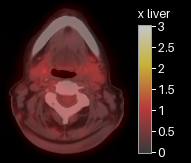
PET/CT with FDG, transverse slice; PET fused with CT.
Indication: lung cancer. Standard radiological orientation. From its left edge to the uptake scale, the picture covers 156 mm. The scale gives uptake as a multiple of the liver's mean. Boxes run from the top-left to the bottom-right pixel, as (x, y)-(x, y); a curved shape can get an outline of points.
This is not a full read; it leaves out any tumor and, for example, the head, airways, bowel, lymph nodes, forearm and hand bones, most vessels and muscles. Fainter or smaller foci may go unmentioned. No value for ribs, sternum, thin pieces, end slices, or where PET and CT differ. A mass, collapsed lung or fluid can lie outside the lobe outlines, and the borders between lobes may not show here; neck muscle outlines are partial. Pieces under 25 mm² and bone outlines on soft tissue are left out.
Level of the upper cervical spine.
| Structure | Location |
|---|---|
| cervical vertebrae (parts of two levels) | (56, 81)-(87, 104) and (45, 93)-(54, 102) and outline (51, 97) (54, 97) (57, 103) (64, 108) (72, 107) (78, 101) (84, 102) (85, 105) (70, 114) (64, 123) (62, 116) (48, 103) |